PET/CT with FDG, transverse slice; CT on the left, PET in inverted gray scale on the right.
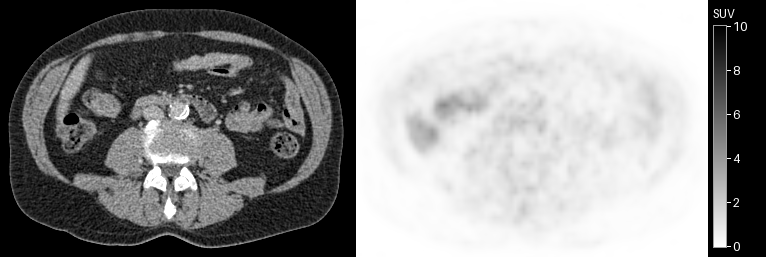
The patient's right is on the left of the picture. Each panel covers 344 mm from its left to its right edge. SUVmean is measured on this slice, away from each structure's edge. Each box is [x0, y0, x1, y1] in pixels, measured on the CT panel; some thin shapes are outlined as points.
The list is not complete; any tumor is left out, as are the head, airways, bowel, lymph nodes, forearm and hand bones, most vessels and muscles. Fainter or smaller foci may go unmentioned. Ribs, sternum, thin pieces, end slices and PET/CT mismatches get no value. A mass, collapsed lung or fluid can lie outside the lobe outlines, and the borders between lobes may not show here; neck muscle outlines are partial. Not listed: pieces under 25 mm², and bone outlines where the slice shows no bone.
Abdomen.
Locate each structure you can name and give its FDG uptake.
Liver at outline 87,57 90,60 84,77 66,112 58,118 61,89 75,66. Aorta [170, 103, 189, 117]: SUVmean 1.6. The inferior vena cava is at [144, 106, 163, 119]. Left deep back muscles [179, 184, 238, 225]: SUVmean 0.8. Right deep back muscles [100, 184, 163, 223]: SUVmean 0.8. Left psoas [202, 129, 233, 174]: SUVmean 0.9. The right psoas is at [105, 127, 141, 171], SUVmean 1.2. Vertebrae (parts of two levels): [145, 120, 158, 146] and outline 148,154 183,155 187,157 187,162 172,160 156,162 159,174 150,180 149,186 144,186 145,178 154,166 and [180, 167, 196, 188] and [151, 177, 166, 190] and [174, 177, 189, 190] and [165, 200, 175, 217].